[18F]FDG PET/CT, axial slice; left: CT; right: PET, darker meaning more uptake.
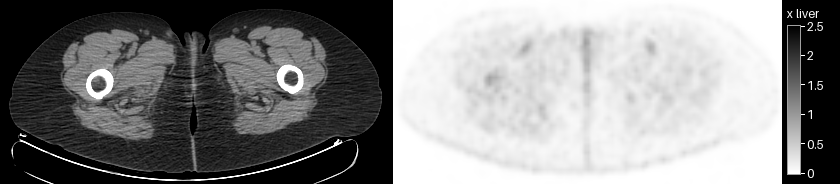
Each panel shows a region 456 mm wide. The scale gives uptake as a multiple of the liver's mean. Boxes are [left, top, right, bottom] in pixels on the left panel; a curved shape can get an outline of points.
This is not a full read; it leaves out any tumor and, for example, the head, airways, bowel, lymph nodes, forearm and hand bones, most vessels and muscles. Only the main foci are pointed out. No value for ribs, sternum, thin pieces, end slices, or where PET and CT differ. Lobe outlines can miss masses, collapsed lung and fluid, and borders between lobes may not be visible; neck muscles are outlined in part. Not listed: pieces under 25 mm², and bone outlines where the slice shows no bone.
Upper thighs.
Left gluteus maximus [237, 99, 311, 133]: mean uptake 0.2 times the liver's. Right gluteus maximus [77, 107, 150, 138]: mean uptake 0.3 times the liver's. Left femur, [277, 64, 303, 93], mean uptake 0.3 times the liver's. The right femur is at [86, 69, 113, 99], mean uptake 0.6 times the liver's.